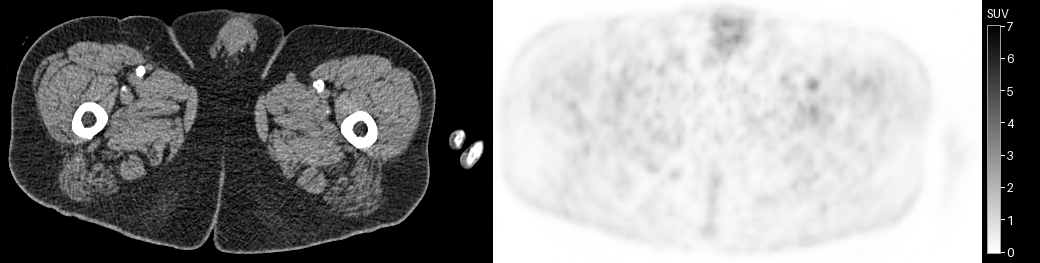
FDG PET/CT, axial slice; CT on the left, PET in inverted gray scale on the right.
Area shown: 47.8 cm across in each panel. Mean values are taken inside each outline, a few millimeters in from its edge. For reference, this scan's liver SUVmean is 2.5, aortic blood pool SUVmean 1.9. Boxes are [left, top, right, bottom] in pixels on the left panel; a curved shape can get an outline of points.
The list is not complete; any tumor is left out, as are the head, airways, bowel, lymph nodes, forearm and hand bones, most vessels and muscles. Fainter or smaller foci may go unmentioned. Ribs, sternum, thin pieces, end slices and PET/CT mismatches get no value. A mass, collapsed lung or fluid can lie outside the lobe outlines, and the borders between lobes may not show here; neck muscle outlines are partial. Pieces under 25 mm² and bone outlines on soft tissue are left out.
Upper thighs.
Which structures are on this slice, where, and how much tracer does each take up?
| Structure | Location | Uptake |
|---|---|---|
| left gluteus maximus | [333, 167, 377, 211] | mean SUV 0.6 |
| right gluteus maximus | [65, 156, 109, 192] | mean SUV 0.7 |
| left femur | [341, 110, 377, 148] | mean SUV 0.7 |
| right femur | [72, 101, 107, 138] | mean SUV 0.9 |